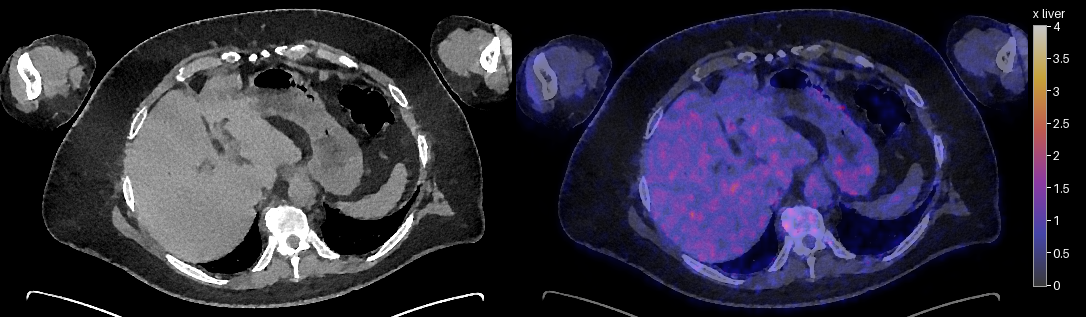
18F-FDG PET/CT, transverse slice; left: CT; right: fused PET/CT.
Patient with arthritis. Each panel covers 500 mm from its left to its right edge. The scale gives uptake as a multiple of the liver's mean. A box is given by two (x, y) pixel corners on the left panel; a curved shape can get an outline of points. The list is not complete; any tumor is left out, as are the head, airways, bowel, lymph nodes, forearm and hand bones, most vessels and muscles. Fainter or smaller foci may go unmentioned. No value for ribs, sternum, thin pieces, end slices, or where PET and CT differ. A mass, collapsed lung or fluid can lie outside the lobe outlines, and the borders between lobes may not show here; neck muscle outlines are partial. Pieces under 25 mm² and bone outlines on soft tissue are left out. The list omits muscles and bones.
Lower chest and upper abdomen.
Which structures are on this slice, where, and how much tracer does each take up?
[{"structure": "liver", "location": "(129, 72)-(300, 262)", "uptake": "mean uptake on this slice 1.0 times the whole liver's mean"}, {"structure": "left lower lobe", "location": "(322, 198)-(413, 254)", "uptake": "mean uptake 0.3 times the liver's"}, {"structure": "right lower lobe", "location": "outline (255, 220) (260, 251) (251, 265) (235, 273) (213, 273) (202, 266) (231, 254) (247, 236)", "uptake": "mean uptake 0.4 times the liver's"}, {"structure": "spleen", "location": "(336, 163)-(409, 219)", "uptake": "mean uptake 0.6 times the liver's"}, {"structure": "stomach", "location": "(242, 66)-(363, 194)", "uptake": "mean uptake 0.7 times the liver's; in or next to it: peak uptake 2.1 times the liver's mean"}, {"structure": "aorta", "location": "(288, 180)-(315, 205)", "uptake": "mean uptake 0.9 times the liver's"}, {"structure": "inferior vena cava", "location": "(256, 177)-(268, 185)"}, {"structure": "portal and splenic vein", "location": "(213, 129)-(235, 160) and (202, 163)-(211, 173)"}]